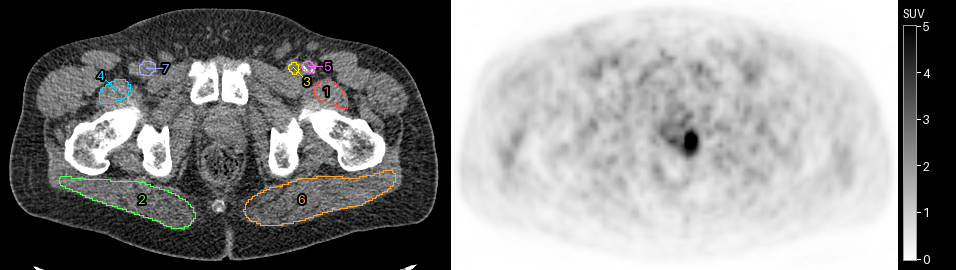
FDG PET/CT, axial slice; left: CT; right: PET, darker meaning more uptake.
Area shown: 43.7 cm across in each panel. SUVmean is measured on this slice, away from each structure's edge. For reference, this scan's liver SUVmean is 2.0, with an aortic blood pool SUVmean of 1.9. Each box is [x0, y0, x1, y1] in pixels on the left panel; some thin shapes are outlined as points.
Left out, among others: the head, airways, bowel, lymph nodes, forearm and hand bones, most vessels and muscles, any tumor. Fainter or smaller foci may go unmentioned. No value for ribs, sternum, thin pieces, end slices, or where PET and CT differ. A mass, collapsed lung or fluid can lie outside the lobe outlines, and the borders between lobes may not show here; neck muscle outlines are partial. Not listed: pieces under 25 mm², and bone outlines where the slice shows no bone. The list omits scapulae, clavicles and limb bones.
The slice passes through the pelvis.
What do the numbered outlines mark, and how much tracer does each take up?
1: left iliopsoas, SUVmean 1.0
2: right gluteus maximus, SUVmean 0.8
3: left iliac or femoral vein
4: right iliopsoas, SUVmean 1.0
5: left iliac or femoral artery
6: left gluteus maximus, SUVmean 0.8
7: right iliac or femoral vein
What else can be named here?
Right iliac or femoral artery: [129, 64, 138, 72]
Left hip bone: [269, 124, 302, 174] and [221, 63, 249, 105]; SUVmean 1.4
Right hip bone: [138, 127, 171, 176] and [189, 61, 217, 103]; SUVmean 1.3
Coccyx or lowest sacrum: [213, 200, 223, 211]
There is increased uptake at [233, 131, 246, 152] (peak above SUV 5, the top of the scale).